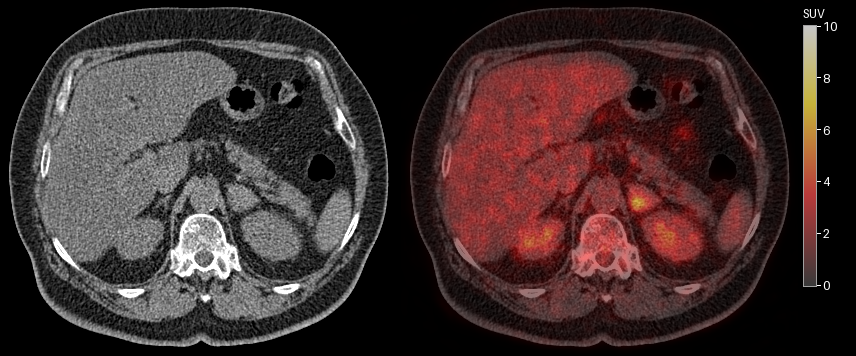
18F-FDG PET/CT, axial slice; CT on the left, PET fused with CT on the right.
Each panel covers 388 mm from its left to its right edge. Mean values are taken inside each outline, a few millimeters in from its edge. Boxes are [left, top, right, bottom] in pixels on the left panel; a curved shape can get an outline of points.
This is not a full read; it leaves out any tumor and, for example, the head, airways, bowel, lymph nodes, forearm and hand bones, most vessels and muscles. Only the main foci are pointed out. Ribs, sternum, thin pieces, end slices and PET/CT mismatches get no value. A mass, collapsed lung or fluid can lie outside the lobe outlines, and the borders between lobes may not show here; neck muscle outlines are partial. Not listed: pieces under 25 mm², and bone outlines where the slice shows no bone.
Abdomen.
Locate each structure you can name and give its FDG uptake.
| Structure | Location | Uptake |
|---|---|---|
| left adrenal gland | [227, 185, 246, 201] | - |
| right adrenal gland | [155, 194, 170, 208] | - |
| left kidney | [241, 211, 302, 259] | SUVmean about 3.2, above the liver |
| right kidney | [115, 217, 163, 259] | SUVmean about 3.5, above the liver |
| liver | [46, 51, 236, 261] | SUVmean about 2.4 |
| pancreas | outline 226,140 242,146 249,153 259,154 267,169 299,189 310,202 311,219 307,216 300,218 293,208 275,201 275,191 271,187 274,183 266,176 262,179 247,176 227,158 | SUVmean about 1.4, below the liver |
| spleen | [314, 189, 350, 250] | SUVmean about 1.9, below the liver |
| stomach | [220, 85, 263, 121] | SUVmean about 0.4, well below the liver |
| aorta | [191, 182, 219, 210] | SUVmean about 2.1, similar to the liver |
| inferior vena cava | [155, 169, 183, 193] | SUVmean about 2.5, similar to the liver |
| portal and splenic vein | [127, 149, 157, 168] and [251, 179, 270, 188] | - |
| left deep back muscles | [214, 279, 277, 316] | SUVmean about 0.8 |
| right deep back muscles | [124, 280, 197, 318] | SUVmean about 1.0 |
| vertebra | [175, 214, 230, 278] | SUVmean about 2.7 |
| right ribs | [42, 142, 51, 175] and [53, 236, 72, 264] and [171, 252, 179, 267] and [118, 288, 141, 296] | - |
| left ribs | [336, 116, 353, 146] and [342, 211, 358, 244] and [227, 248, 241, 268] and [275, 282, 300, 292] | - |
On PET there is increased uptake at [256, 224, 273, 246], in or next to the left kidney (peak SUV 5.1 in this picture). On PET there is increased uptake at [122, 228, 151, 247], in or next to the right kidney (peak SUV 5.0 in this picture).
There is also increased uptake at [230, 195, 246, 210] (peak SUV 6.5 in this picture).